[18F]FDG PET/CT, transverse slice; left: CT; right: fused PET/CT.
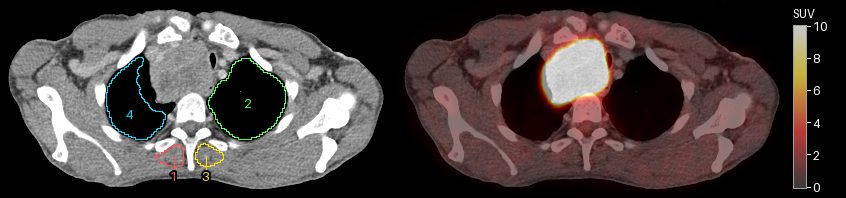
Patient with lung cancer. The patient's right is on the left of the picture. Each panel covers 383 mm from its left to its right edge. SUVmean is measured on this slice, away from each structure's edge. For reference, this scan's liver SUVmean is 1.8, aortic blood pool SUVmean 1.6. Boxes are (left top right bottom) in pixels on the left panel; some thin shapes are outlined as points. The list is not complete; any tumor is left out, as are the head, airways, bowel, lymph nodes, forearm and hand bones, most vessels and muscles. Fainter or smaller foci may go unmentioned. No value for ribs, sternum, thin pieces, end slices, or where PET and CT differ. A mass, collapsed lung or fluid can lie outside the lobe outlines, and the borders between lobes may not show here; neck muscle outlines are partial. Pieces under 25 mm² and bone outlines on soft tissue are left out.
The slice passes through the chest.
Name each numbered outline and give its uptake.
1: right deep back muscles, SUVmean 0.9
2: left upper lobe, SUVmean 0.3, well below the liver
3: left deep back muscles, SUVmean 0.8
4: right upper lobe, SUVmean 0.4, well below the liver
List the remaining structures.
Left clavicle: (210 24 239 48); SUVmean 1.5
Right clavicle: (157 25 181 43)
Left humerus: (328 90 356 117)
Left scapula: outline 327,99 348,119 344,125 327,132 337,148 325,168 319,171 316,165 323,151 322,137 317,133 299,136 297,128 311,120; SUVmean 1.0
Right scapula: outline 43,85 50,85 57,91 66,116 80,130 96,141 102,141 116,163 118,173 96,143 80,141 79,135 71,130 63,134 66,158 58,160 53,156 57,142 51,124 51,110 37,93; SUVmean 1.1
Sternum: (172 17 187 26)
Vertebrae (parts of two levels): (177 93 203 122) and (172 129 185 134) and (197 129 207 134) and outline 208,130 210,132 208,136 201,137 196,141 191,155 191,160 193,161 193,168 191,169 189,168 186,144 180,137 175,135 185,135 186,140 196,140 200,133 and (155 140 173 151) and (211 140 227 149); SUVmean 2.0
Right ribs: (118 33 144 68) and (97 86 105 105) and (103 126 120 140)
Left ribs: (251 50 271 71) and (286 81 297 100) and (275 115 291 132)
Increased uptake in the chest, near the midline, next to the right upper lobe and the spine covers (143 34 215 108) (peak above SUV 10, the top of the scale).